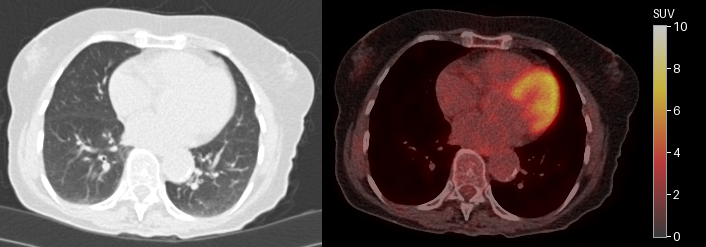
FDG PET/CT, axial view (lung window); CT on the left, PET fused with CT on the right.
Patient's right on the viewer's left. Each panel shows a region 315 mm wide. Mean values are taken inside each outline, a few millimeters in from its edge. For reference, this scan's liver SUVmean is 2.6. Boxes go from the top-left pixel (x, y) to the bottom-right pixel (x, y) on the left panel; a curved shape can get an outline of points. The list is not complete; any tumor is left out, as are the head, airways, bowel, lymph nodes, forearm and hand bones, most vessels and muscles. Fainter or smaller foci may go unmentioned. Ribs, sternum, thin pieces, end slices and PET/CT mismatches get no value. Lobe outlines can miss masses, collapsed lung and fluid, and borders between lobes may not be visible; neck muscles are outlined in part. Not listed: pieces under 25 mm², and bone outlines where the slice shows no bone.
Thoracic level.
The left lower lobe is at (166, 139) to (257, 216), SUVmean 0.8, well below the liver. The right lower lobe is at (43, 116) to (131, 204), SUVmean 0.7, well below the liver. Right middle lobe (44, 42) to (140, 121): SUVmean 0.5, well below the liver. Left upper lobe (212, 51) to (259, 141): SUVmean 0.7, well below the liver. The myocardium is at outline (208, 68) (227, 74) (233, 87) (233, 104) (230, 115) (219, 129) (203, 133) (200, 128) (213, 122) (225, 104) (223, 83) (220, 79) (209, 78) (190, 93) (178, 92) (175, 88), SUVmean 5.2, well above the liver. Left atrium (126, 113) to (199, 147): SUVmean 2.0, below the liver. The right atrium is at (109, 63) to (154, 115), SUVmean 1.9, below the liver. Left ventricle, (169, 79) to (224, 127), SUVmean 3.9, above the liver. The right ventricle is at (141, 53) to (208, 89), SUVmean 2.0, below the liver. Aorta, (163, 150) to (193, 183) and (158, 94) to (165, 106), SUVmean 1.9, below the liver. The left deep back muscles are at (145, 208) to (185, 229), SUVmean 0.9. Right deep back muscles (100, 205) to (133, 223): SUVmean 0.9. Sternum: (140, 33) to (175, 47). The vertebrae (parts of two levels) are at (121, 150) to (160, 201) and (134, 202) to (151, 218), SUVmean 1.8. The right ribs are at (52, 70) to (62, 84) and (40, 100) to (47, 113) and (37, 133) to (42, 152) and (43, 176) to (59, 203) and (92, 182) to (125, 209). The left ribs are at (251, 85) to (259, 102) and (258, 116) to (265, 132) and (258, 147) to (262, 163) and (231, 184) to (251, 212) and (159, 186) to (190, 219).